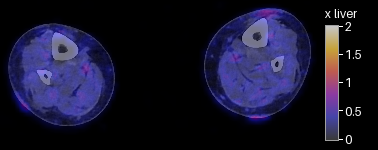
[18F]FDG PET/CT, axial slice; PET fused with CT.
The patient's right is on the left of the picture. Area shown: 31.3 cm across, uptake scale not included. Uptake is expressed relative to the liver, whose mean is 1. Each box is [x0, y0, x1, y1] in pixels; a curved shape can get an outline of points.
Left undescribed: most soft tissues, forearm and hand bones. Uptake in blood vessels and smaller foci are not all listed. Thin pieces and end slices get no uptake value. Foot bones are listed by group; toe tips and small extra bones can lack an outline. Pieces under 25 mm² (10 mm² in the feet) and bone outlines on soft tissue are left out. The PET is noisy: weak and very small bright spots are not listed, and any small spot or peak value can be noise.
The slice passes through the lower legs.
| Structure | Location | Uptake |
|---|---|---|
| left fibula | [271, 55, 284, 71] | - |
| right fibula | [38, 69, 51, 85] | - |
| left tibia | [242, 18, 269, 48] | mean uptake 0.1 times the liver's |
| right tibia | [52, 32, 77, 60] | mean uptake 0.1 times the liver's |